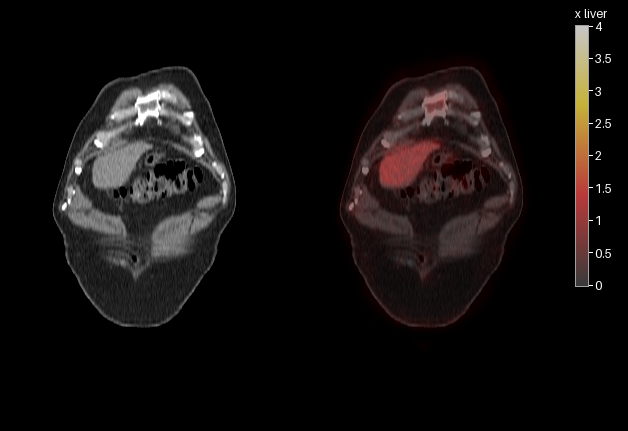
[18F]FDG PET/CT, coronal reformat; CT on the left, PET fused with CT on the right.
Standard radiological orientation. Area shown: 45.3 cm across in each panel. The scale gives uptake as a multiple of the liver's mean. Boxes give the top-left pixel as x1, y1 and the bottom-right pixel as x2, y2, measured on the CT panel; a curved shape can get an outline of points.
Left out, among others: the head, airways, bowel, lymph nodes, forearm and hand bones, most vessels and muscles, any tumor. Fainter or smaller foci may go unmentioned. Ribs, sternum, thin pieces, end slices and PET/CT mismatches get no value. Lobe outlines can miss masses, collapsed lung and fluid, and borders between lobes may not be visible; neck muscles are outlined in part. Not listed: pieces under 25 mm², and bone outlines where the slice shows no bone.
The plane lies in the front part of the trunk.
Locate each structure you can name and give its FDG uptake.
The liver is at x1=92 y1=141 x2=151 y2=190, here 0.9 times the whole liver's mean. Stomach at x1=143 y1=150 x2=165 y2=165. The sternum is at x1=136 y1=91 x2=159 y2=124.